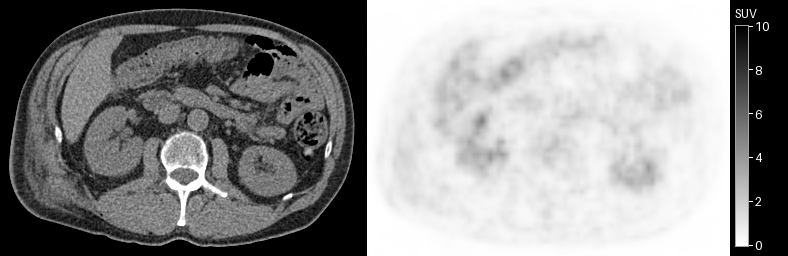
[18F]FDG PET/CT, axial slice; left: CT; right: PET, darker meaning more uptake.
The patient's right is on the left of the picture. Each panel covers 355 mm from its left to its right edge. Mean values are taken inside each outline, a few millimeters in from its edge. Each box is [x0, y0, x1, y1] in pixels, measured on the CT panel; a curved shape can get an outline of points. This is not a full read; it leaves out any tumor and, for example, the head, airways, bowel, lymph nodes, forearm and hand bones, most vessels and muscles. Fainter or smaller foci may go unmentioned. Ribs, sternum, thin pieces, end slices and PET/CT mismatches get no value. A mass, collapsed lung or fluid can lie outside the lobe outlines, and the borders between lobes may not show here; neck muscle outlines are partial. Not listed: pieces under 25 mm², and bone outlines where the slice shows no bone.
Abdominal level.
[{"structure": "left kidney", "location": "[238, 146, 295, 195]", "uptake": "mean SUV 2.2"}, {"structure": "right kidney", "location": "[84, 106, 141, 175]", "uptake": "mean SUV 2.5"}, {"structure": "liver", "location": "[61, 36, 120, 141]", "uptake": "mean SUV 2.0"}, {"structure": "pancreas", "location": "[173, 86, 200, 102]", "uptake": "mean SUV 1.0"}, {"structure": "aorta", "location": "[187, 109, 208, 130]", "uptake": "mean SUV 1.7"}, {"structure": "IVC", "location": "[158, 103, 178, 122]", "uptake": "mean SUV 1.2"}, {"structure": "left paraspinal muscles", "location": "[189, 194, 268, 235]", "uptake": "mean SUV 0.5"}, {"structure": "right paraspinal muscles", "location": "[102, 193, 177, 232]", "uptake": "mean SUV 0.6"}, {"structure": "left psoas muscle", "location": "[212, 140, 226, 178]", "uptake": "mean SUV 0.7"}, {"structure": "right psoas muscle", "location": "[142, 140, 157, 178]", "uptake": "mean SUV 0.8"}, {"structure": "vertebra", "location": "outline 184,131 195,134 205,143 208,159 203,178 226,195 201,184 190,190 185,200 185,222 178,224 181,199 167,179 186,186 195,182 199,173 191,167 167,170 161,161 161,149 170,136", "uptake": "mean SUV 1.6"}, {"structure": "right rib", "location": "[56, 126, 60, 140]"}, {"structure": "left rib", "location": "[326, 142, 331, 155]"}]
Increased uptake in or close to the right kidney lies at [111, 117, 117, 125]; SUV up to 5.0 here.